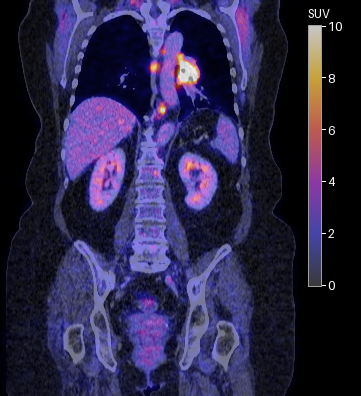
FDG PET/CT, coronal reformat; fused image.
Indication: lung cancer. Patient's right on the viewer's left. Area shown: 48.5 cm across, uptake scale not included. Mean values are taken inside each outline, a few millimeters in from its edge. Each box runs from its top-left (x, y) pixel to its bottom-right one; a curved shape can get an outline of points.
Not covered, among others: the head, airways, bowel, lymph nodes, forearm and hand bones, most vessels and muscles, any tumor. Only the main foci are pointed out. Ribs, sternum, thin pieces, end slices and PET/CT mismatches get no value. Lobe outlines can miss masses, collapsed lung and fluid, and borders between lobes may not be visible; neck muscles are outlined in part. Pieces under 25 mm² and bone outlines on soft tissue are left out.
The plane lies in the back part of the trunk.
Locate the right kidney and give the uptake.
At (89, 148) to (125, 211); SUVmean 3.5, similar to the liver.
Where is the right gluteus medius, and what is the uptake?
At (57, 246) to (86, 324); SUVmean 1.0.
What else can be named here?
Right gluteus maximus: (48, 291) to (60, 327); SUVmean 1.0
Portal and splenic vein: (204, 135) to (207, 138)
Left iliopsoas: (188, 255) to (211, 275); SUVmean 1.0
Left kidney: (178, 152) to (217, 209); SUVmean 3.7, above the liver
Sacrum: (130, 261) to (166, 273) and (112, 274) to (114, 281); SUVmean 1.6
Vertebrae (parts of 12 levels): (157, 2) to (168, 8) and (141, 4) to (150, 10) and (141, 9) to (168, 27) and (148, 30) to (164, 38) and (150, 38) to (162, 50) and (153, 51) to (156, 53) and (141, 131) to (154, 145) and (138, 148) to (162, 162) and (136, 165) to (162, 181) and (135, 186) to (163, 202) and (135, 205) to (164, 220) and (133, 225) to (166, 241) and (131, 244) to (167, 262); SUVmean 2.2
Spleen: (209, 114) to (238, 162); SUVmean 2.6, below the liver
Right psoas: (115, 184) to (133, 249); SUVmean 1.1
Right scapula: outline (71, 0) (77, 0) (79, 8) (84, 13) (92, 14) (82, 18) (75, 26) (65, 58) (65, 82) (62, 85) (61, 79) (66, 51) (77, 18); SUVmean 1.3
Left lower lobe: (176, 62) to (236, 119); SUVmean 1.0, well below the liver
Right adrenal gland: (127, 131) to (130, 138)
Left gluteus medius: (213, 253) to (248, 320); SUVmean 1.1
Left psoas: (164, 186) to (187, 260); SUVmean 1.3
Right upper lobe: (82, 15) to (147, 63); SUVmean 0.6, well below the liver
Left scapula: outline (233, 0) (238, 0) (234, 11) (234, 22) (236, 24) (239, 38) (242, 65) (245, 69) (246, 75) (245, 85) (243, 89) (241, 87) (243, 71) (239, 57) (239, 45) (236, 28) (229, 15) (220, 10) (221, 6) (223, 6) (224, 8) (230, 6); SUVmean 1.6
Left ribs: (169, 9) to (182, 16) and (194, 9) to (209, 18) and (216, 24) to (223, 31) and (223, 39) to (228, 46) and (227, 54) to (231, 61) and (230, 68) to (234, 76) and (232, 84) to (236, 93) and (233, 103) to (237, 113) and (239, 128) to (242, 138) and (242, 156) to (245, 164) and (237, 182) to (238, 189)
Right lower lobe: (72, 51) to (149, 121); SUVmean 0.8, well below the liver
Right ilium, acetabulum and ischium: outline (76, 240) (84, 242) (93, 253) (98, 266) (108, 274) (109, 270) (109, 275) (111, 276) (109, 290) (102, 302) (102, 307) (109, 328) (109, 348) (111, 349) (111, 356) (115, 360) (114, 371) (110, 371) (105, 367) (96, 354) (96, 336) (90, 322) (90, 315) (94, 309) (93, 274) (84, 255) (74, 245); SUVmean 1.3
Left ilium, acetabulum and ischium: outline (223, 244) (228, 244) (229, 250) (211, 268) (204, 282) (203, 301) (207, 324) (199, 340) (199, 350) (192, 358) (187, 369) (181, 369) (179, 360) (185, 348) (185, 327) (187, 326) (188, 313) (190, 312) (190, 297) (187, 290) (188, 280) (204, 271) (214, 258) (216, 251); SUVmean 1.1
Liver: (65, 98) to (135, 179); SUVmean 3.2
Right iliacus: (94, 251) to (107, 266)
Right femur: (63, 323) to (83, 363); SUVmean 0.5
Left gluteus minimus: (206, 278) to (217, 316)
Left femur: (212, 321) to (237, 369); SUVmean 0.6
Aorta: (159, 32) to (182, 106) and (157, 124) to (173, 145); SUVmean 2.7 away from the focus, below the liver
Left adrenal gland: (179, 139) to (184, 145)
Right deep back muscles: (134, 0) to (140, 1)
Left upper lobe: (171, 11) to (229, 82); SUVmean 0.6, well below the liver
Pulmonary artery: (190, 66) to (198, 74)
Right ribs: (104, 11) to (141, 20) and (143, 24) to (144, 31) and (87, 26) to (95, 35) and (82, 39) to (87, 48) and (77, 53) to (83, 59) and (75, 66) to (79, 72) and (72, 79) to (76, 87) and (70, 96) to (74, 106) and (63, 118) to (67, 128) and (61, 148) to (64, 159) and (63, 176) to (67, 187)
On PET there is increased uptake at (184, 160) to (198, 172), (191, 193) to (199, 202) and (199, 180) to (206, 187), in or next to the left kidney (highest among them: peak SUV 7.2 in this picture). Increased uptake in or close to the right kidney lies at (94, 178) to (101, 185), (100, 165) to (103, 172) and (112, 161) to (119, 170); brightest of these: peak SUV 5.7 in this picture.
Increased uptake in the chest, left of the midline, next to the aorta and the left lower lobe covers (171, 53) to (198, 89) (peak above SUV 10, the top of the scale). Focal uptake in the lower chest or upper abdomen, left of the midline, next to the aorta, at (157, 103) to (165, 115): peak above SUV 10, the top of the scale. A focus of increased uptake lies in the chest, near the midline, next to the right lower lobe and the aorta, at (148, 62) to (159, 72); peak SUV 8.4 in this picture. A focus of increased uptake lies at the edge of the aorta, at (160, 49) to (165, 53); peak SUV 6.6 in this picture. A focus of increased uptake lies in the lower neck, right of the midline, next to the right deep back muscles, at (130, 0) to (134, 3); peak SUV 5.1 in this picture. Focal uptake at the level of the lower neck or upper chest, 14 cm left of the midline, next to the left scapula, at (237, 11) to (243, 23): peak SUV 4.9 in this picture.